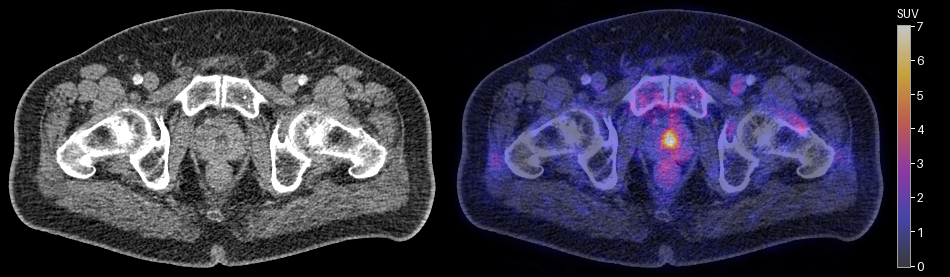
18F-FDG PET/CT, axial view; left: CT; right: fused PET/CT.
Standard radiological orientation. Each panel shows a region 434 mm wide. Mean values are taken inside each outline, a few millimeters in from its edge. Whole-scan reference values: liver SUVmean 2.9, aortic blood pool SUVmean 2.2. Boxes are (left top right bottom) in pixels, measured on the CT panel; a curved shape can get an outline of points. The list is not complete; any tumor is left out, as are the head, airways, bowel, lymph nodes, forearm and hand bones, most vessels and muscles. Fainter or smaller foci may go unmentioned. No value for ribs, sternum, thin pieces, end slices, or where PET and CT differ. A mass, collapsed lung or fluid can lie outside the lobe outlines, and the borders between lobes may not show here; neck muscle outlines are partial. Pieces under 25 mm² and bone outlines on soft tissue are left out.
Pelvic level.
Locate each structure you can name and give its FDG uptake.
[{"structure": "left femoral artery", "location": "(298 75 308 85)"}, {"structure": "right femoral artery", "location": "(133 75 142 83)"}, {"structure": "left femoral vein", "location": "(283 75 299 92)", "uptake": "mean SUV 2.2, below the liver"}, {"structure": "right femoral vein", "location": "(144 73 158 89)"}, {"structure": "left gluteus maximus", "location": "(243 172 405 237)", "uptake": "mean SUV 0.5"}, {"structure": "right gluteus maximus", "location": "(44 178 194 240)", "uptake": "mean SUV 0.6"}, {"structure": "left iliopsoas muscle", "location": "(313 76 351 117)", "uptake": "mean SUV 1.0"}, {"structure": "right iliopsoas muscle", "location": "(96 78 126 108)", "uptake": "mean SUV 0.9"}, {"structure": "left acetabulum and ischium", "location": "(270 125 310 191)", "uptake": "mean SUV 0.9"}, {"structure": "left pubis", "location": "(222 75 264 117)", "uptake": "mean SUV 1.9"}, {"structure": "right acetabulum and ischium", "location": "(130 111 169 188)", "uptake": "mean SUV 0.8"}, {"structure": "right pubis", "location": "(176 75 219 114)", "uptake": "mean SUV 2.0"}, {"structure": "left femur", "location": "(288 109 386 178)", "uptake": "mean SUV 0.8"}, {"structure": "right femur", "location": "(56 108 151 178)", "uptake": "mean SUV 0.7"}]
Further areas of uptake in the abdomen or pelvis: (214 130 229 147); peak above the display maximum of SUV 7.